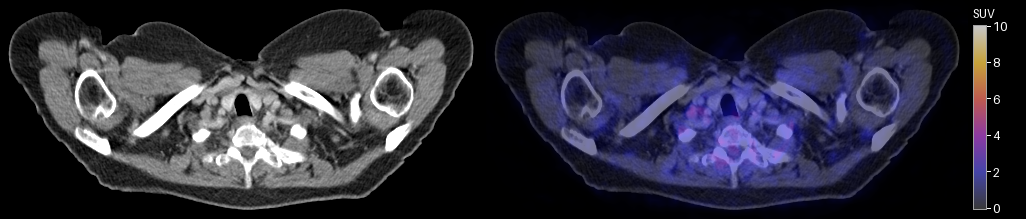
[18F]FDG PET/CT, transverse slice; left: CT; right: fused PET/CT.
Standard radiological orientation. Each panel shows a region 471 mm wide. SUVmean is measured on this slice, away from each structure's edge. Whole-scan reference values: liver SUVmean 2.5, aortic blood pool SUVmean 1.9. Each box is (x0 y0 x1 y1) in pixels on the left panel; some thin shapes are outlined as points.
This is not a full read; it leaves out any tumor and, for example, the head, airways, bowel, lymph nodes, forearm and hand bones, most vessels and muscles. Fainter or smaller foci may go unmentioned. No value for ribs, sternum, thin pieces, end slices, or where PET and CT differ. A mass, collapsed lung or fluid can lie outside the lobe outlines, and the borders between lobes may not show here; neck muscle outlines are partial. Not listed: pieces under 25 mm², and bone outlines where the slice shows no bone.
The slice passes through the thoracic inlet.
Outlined structures:
Left thyroid lobe: (238 88 261 109)
Right thyroid lobe: (221 89 237 110)
Left deep back muscles: (254 162 279 182); SUVmean about 1.6
Right deep back muscles: (215 160 242 181); SUVmean about 1.9
Left clavicle: outline 289,83 297,83 312,90 340,117 288,93 283,85; SUVmean about 1.2
Right clavicle: outline 193,85 203,87 202,91 159,126 145,135 132,133 133,123 145,122; SUVmean about 0.9
Left humerus: (370 67 412 116); SUVmean about 0.6
Right humerus: (75 69 115 123); SUVmean about 0.7
Left scapula: (385 123 409 151) and (349 94 362 127); SUVmean about 0.9
Right scapula: (77 124 110 154); SUVmean about 0.8
Vertebrae (parts of two levels): (232 125 263 145) and (217 148 239 164) and (257 148 280 167) and (234 156 254 185); SUVmean about 2.3
Right ribs: (192 129 209 141) and (207 155 213 160)
Left ribs: (290 125 305 138) and (268 142 302 162)